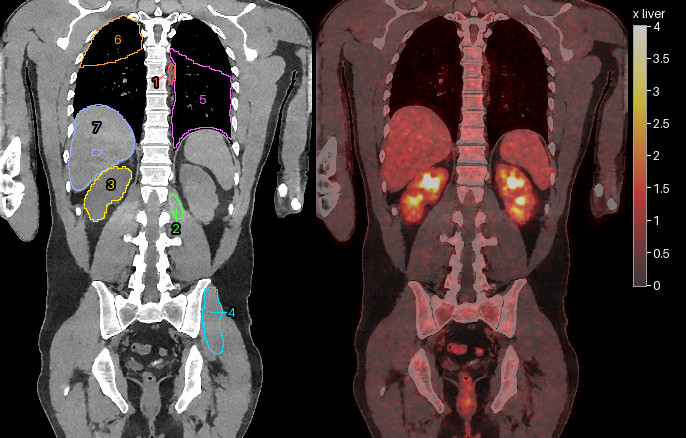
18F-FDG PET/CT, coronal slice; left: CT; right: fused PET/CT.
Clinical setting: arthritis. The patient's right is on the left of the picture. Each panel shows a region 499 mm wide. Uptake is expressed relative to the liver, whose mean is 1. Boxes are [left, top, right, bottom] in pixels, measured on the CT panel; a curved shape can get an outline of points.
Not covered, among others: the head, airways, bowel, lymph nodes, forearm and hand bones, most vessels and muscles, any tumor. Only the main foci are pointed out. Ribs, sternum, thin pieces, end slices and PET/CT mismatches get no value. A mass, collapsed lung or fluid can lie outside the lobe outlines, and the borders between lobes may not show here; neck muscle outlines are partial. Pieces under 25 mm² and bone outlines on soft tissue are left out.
The plane lies in the back part of the trunk.
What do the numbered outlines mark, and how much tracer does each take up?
1: aorta
2: left psoas
3: right kidney, mean uptake 2.6 times the liver's
4: left gluteus medius, mean uptake 0.3 times the liver's
5: left lower lobe, mean uptake 0.3 times the liver's
6: right upper lobe, mean uptake 0.2 times the liver's
7: liver, here 1.1 times the whole liver's mean
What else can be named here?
Right adrenal gland: [130, 158, 132, 163]
Left kidney: [179, 163, 218, 223]; mean uptake 2.3 times the liver's
Right lower lobe: [73, 49, 145, 140]; mean uptake 0.3 times the liver's
Left upper lobe: [171, 18, 230, 75]; mean uptake 0.2 times the liver's
Spleen: [183, 129, 233, 189]; mean uptake 1.0 times the liver's
Left deep back muscles: [160, 0, 178, 14]; mean uptake 0.5 times the liver's
Right deep back muscles: [136, 0, 154, 14] and [122, 259, 126, 263]; mean uptake 0.4 times the liver's
Left gluteus maximus: [211, 320, 248, 437]; mean uptake 0.3 times the liver's
Right gluteus maximus: [51, 318, 90, 437]; mean uptake 0.3 times the liver's
Right gluteus medius: [68, 287, 97, 366]; mean uptake 0.3 times the liver's
Right psoas: [127, 188, 138, 213]; mean uptake 0.3 times the liver's
Left hip bone: [175, 343, 202, 412]; mean uptake 0.7 times the liver's
Left ilium: [180, 278, 209, 338]; mean uptake 0.8 times the liver's
Right hip bone: [91, 348, 127, 412]; mean uptake 0.7 times the liver's
Right ilium: [91, 280, 120, 339]; mean uptake 0.8 times the liver's
Sacrum: [115, 294, 186, 329]; mean uptake 0.8 times the liver's
Right femur: [63, 387, 67, 393]
Left humerus: [278, 183, 286, 195]
Right humerus: [0, 134, 22, 193]; mean uptake 0.2 times the liver's
Left scapula: outline 249,3 254,3 254,5 251,9 237,16 237,23 245,31 247,47 256,50 256,57 251,59 248,59 245,53 243,29 225,15 212,13 208,8 209,4 220,14 233,15 238,14
Right scapula: outline 68,0 76,0 81,6 88,9 97,9 108,0 109,3 106,9 93,10 77,18 71,25 67,43 62,48 57,43 58,36 67,35 71,21 79,14 77,6; mean uptake 0.3 times the liver's
Vertebrae (parts of 16 levels): [154, 6, 160, 14] and [138, 10, 178, 27] and [145, 25, 167, 44] and [145, 46, 165, 60] and [145, 63, 165, 75] and [146, 78, 165, 92] and [146, 94, 167, 108] and [144, 110, 167, 125] and [141, 126, 168, 142] and [141, 145, 170, 162] and [140, 165, 170, 183] and [140, 186, 167, 203] and [136, 210, 145, 223] and [160, 211, 168, 223] and [123, 232, 146, 254] and [156, 232, 181, 253] and [133, 254, 145, 278] and [156, 254, 168, 276] and [128, 273, 143, 293] and [157, 273, 179, 291]; mean uptake 0.9 times the liver's
Right ribs: [129, 14, 137, 19] and [141, 30, 145, 37] and [85, 31, 95, 42] and [143, 45, 145, 49] and [75, 54, 81, 63] and [70, 74, 75, 83] and [68, 90, 73, 99] and [68, 105, 72, 115] and [68, 125, 72, 137] and [63, 151, 67, 162] and [65, 183, 68, 192] and [76, 208, 79, 214]
Left ribs: [178, 14, 190, 20] and [211, 26, 225, 38] and [168, 29, 174, 37] and [167, 45, 168, 50] and [226, 49, 234, 59] and [232, 68, 237, 75] and [232, 83, 238, 93] and [232, 99, 237, 109] and [232, 118, 235, 130] and [232, 143, 238, 155] and [235, 174, 238, 184] and [229, 204, 232, 214]
Increased uptake in or close to the left kidney lies at [184, 170, 208, 190], [194, 206, 206, 218] and [198, 195, 210, 204]; brightest of these: peak above 4 times the liver's mean, the top of the scale. Increased uptake in or close to the right kidney lies at [88, 194, 106, 208], [96, 210, 97, 213] and [100, 173, 127, 197]; brightest of these: peak above 4 times the liver's mean, the top of the scale.